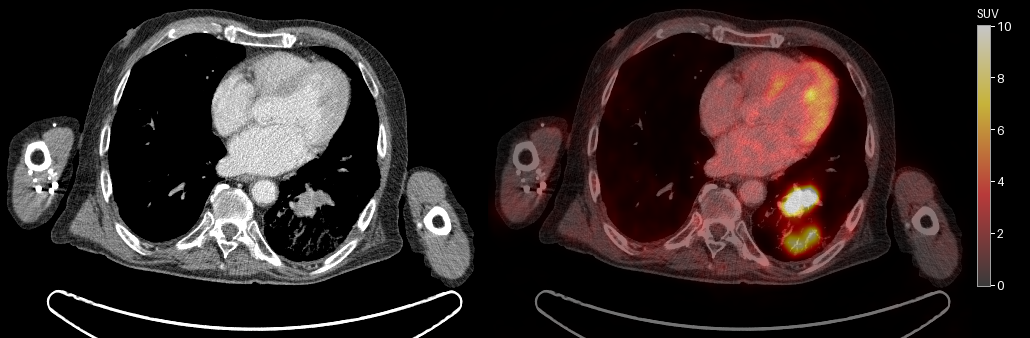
[18F]FDG PET/CT, axial slice; CT on the left, PET fused with CT on the right.
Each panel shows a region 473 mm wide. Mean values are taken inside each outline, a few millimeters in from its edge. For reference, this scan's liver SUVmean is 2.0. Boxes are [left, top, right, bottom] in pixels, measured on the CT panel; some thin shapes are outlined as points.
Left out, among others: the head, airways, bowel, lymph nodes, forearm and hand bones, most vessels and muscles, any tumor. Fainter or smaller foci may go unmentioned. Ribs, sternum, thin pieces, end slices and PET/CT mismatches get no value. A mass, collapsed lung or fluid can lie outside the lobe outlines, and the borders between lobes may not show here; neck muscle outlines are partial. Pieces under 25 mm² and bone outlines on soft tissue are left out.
The slice passes through the chest.
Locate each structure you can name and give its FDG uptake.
Outlined structures:
Left lower lobe: [325, 177, 377, 235] and outline 298,170 308,174 312,181 318,181 318,183 303,181 292,196 295,190 292,187 285,197 287,205 280,207 285,202 281,197 280,184 287,181 290,183 293,180 292,177 297,176 and [265, 227, 288, 252] and [283, 249, 301, 260] and [280, 211, 291, 223] and [303, 254, 322, 259] and [291, 220, 298, 229] and [267, 215, 272, 221]
Right lower lobe: [109, 68, 225, 241]; SUVmean about 0.6, well below the liver
Right middle lobe: [131, 33, 243, 113]; SUVmean about 0.4, well below the liver
Left upper lobe: outline 315,47 345,54 359,70 370,91 377,117 376,158 367,161 363,167 366,169 371,163 376,164 377,176 373,177 370,187 357,183 354,178 352,184 337,178 338,174 347,173 353,177 360,173 358,169 355,172 343,165 336,168 326,165 325,169 331,171 330,178 321,172 320,180 312,180 308,173 300,170 306,164 322,159 345,121 352,101 351,76 339,64 318,53; SUVmean about 0.6, well below the liver
Myocardium: outline 318,60 330,60 345,71 350,80 350,103 344,121 330,140 316,152 304,153 303,148 328,126 334,115 338,101 337,82 325,70 317,70 308,77 293,100 275,100 274,94 295,74; SUVmean about 4.2, well above the liver
Left atrium: [231, 122, 302, 172]; SUVmean about 2.5, above the liver
Right atrium: [209, 70, 253, 135]; SUVmean about 1.8, similar to the liver
Left ventricle: [268, 71, 337, 147]; SUVmean about 3.2, above the liver
Right ventricle: [244, 51, 311, 95]; SUVmean about 2.1, similar to the liver
Aorta: [251, 181, 276, 204]; SUVmean about 2.0, similar to the liver
Left deep back muscles: [229, 250, 268, 272]; SUVmean about 1.0
Right deep back muscles: [181, 244, 219, 266]; SUVmean about 1.1
Left humerus: [424, 206, 450, 234]; SUVmean about 0.5
Right humerus: [25, 141, 50, 172]; SUVmean about 0.5
Sternum: [234, 28, 282, 46]
Vertebrae (parts of two levels): [218, 185, 227, 189] and [246, 199, 253, 216] and [231, 219, 256, 257] and [211, 222, 223, 236] and [217, 236, 237, 257]
Right ribs: [114, 73, 128, 104] and [100, 127, 110, 154] and [101, 171, 111, 200] and outline 206,212 210,213 213,219 197,243 180,247 178,243 201,223 and [117, 224, 146, 253]
Left ribs: [359, 65, 377, 95] and [377, 125, 385, 156] and [358, 200, 374, 229] and outline 253,221 264,242 277,257 278,264 256,254 256,242 248,229 and outline 353,241 355,243 352,249 334,265 318,272 312,272
An area of increased uptake lies in the left lung field, in or next to the left lower lobe, covering [289, 181, 334, 257]; peak over SUV 10, where the scale ends.